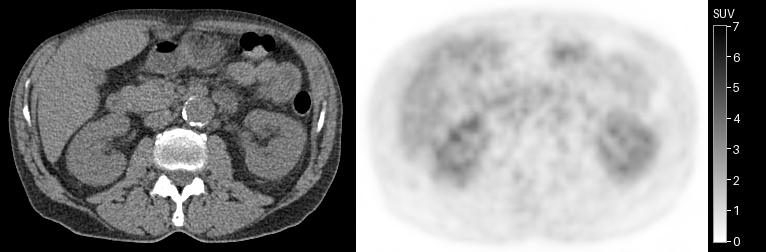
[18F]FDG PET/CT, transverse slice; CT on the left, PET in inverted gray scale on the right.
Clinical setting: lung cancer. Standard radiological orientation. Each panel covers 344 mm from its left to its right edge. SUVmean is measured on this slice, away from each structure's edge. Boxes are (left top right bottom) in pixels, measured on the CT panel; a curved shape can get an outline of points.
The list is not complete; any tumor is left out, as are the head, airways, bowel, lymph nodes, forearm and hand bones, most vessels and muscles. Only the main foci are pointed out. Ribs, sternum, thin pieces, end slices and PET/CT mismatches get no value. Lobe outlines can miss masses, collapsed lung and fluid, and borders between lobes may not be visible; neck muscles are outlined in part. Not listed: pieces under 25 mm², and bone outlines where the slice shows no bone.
Abdominal level.
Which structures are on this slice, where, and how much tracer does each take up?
Gallbladder: (89 68 105 83). Left kidney (242 111 305 177): SUVmean about 2.5. The right kidney is at (67 115 129 185), SUVmean about 2.7. Liver (38 24 148 162) and (159 32 171 37): SUVmean about 1.9. Pancreas (133 81 171 110): SUVmean about 2.1. The stomach is at (147 34 223 73), SUVmean about 1.4. Aorta, (182 98 214 123), SUVmean about 1.7. Inferior vena cava, (144 109 169 127), SUVmean about 1.8. Left deep back muscles (187 191 255 231): SUVmean about 0.8. Right deep back muscles, (101 191 169 233), SUVmean about 0.8. The left psoas is at (210 137 231 179), SUVmean about 1.0. Right psoas (129 138 151 177): SUVmean about 1.1. Vertebrae (parts of two levels): (156 129 205 147) and (164 163 200 170) and (150 175 168 194) and (193 177 205 193) and outline 166,184 174,186 179,197 186,186 194,184 197,188 197,193 189,194 180,203 183,214 180,225 176,225 173,220 178,203 169,194 162,194 162,188.